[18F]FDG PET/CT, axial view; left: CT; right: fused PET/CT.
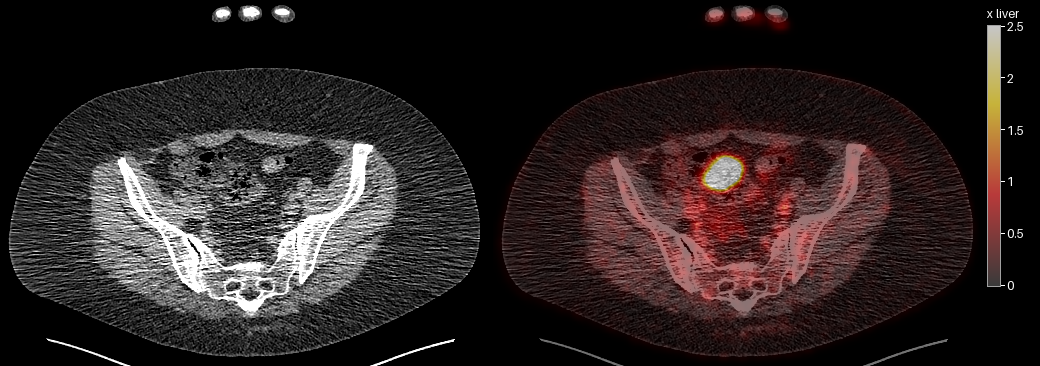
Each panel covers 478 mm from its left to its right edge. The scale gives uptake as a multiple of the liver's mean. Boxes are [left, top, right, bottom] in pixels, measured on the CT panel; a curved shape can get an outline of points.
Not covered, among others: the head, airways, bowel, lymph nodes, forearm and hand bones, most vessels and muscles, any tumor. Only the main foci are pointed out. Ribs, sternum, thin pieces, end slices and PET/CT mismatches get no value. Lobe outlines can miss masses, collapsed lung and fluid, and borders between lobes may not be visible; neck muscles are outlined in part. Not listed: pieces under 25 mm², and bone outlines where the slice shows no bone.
The slice passes through the pelvis.
Outlined structures:
- Left external iliac artery: [289, 193, 295, 199]
- Right external iliac artery: [192, 197, 200, 205]
- Left external iliac vein: [284, 200, 298, 214]
- Right external iliac vein: [193, 206, 206, 219]
- Left deep back muscles: [267, 301, 278, 309]
- Right deep back muscles: [219, 300, 242, 314]
- Left gluteus maximus: outline 370,240 377,240 377,248 348,282 309,302 296,303 293,300 321,270; mean uptake 0.2 times the liver's
- Right gluteus maximus: outline 98,240 134,253 176,284 188,287 211,304 211,313 204,316 176,308 121,282 96,260 93,244; mean uptake 0.2 times the liver's
- Left gluteus medius: outline 378,166 388,167 394,177 395,200 391,216 334,256 323,259 321,250 330,233 373,196; mean uptake 0.2 times the liver's
- Right gluteus medius: outline 99,172 108,178 123,216 168,253 168,265 156,262 137,246 102,236 96,229 92,216 92,178; mean uptake 0.3 times the liver's
- Left gluteus minimus: [361, 177, 374, 199]
- Right gluteus minimus: outline 110,167 118,170 129,202 151,229 139,225 122,208 109,180; mean uptake 0.2 times the liver's
- Left iliopsoas: [295, 153, 355, 214]; mean uptake 0.2 times the liver's
- Right iliopsoas: [136, 169, 194, 225]; mean uptake 0.2 times the liver's
- Left ilium: outline 354,144 366,144 372,148 364,164 362,192 328,228 311,272 300,283 295,229 308,216 329,211 342,201 354,178; mean uptake 0.4 times the liver's
- Right ilium: outline 120,158 130,166 148,202 158,214 191,236 189,242 198,259 198,291 179,277 161,234 131,202 118,164; mean uptake 0.4 times the liver's
- Sacrum: [193, 231, 296, 313]; mean uptake 0.4 times the liver's
There is increased uptake at [212, 157, 248, 189] (peak over 2.5 x liver, where the scale ends).